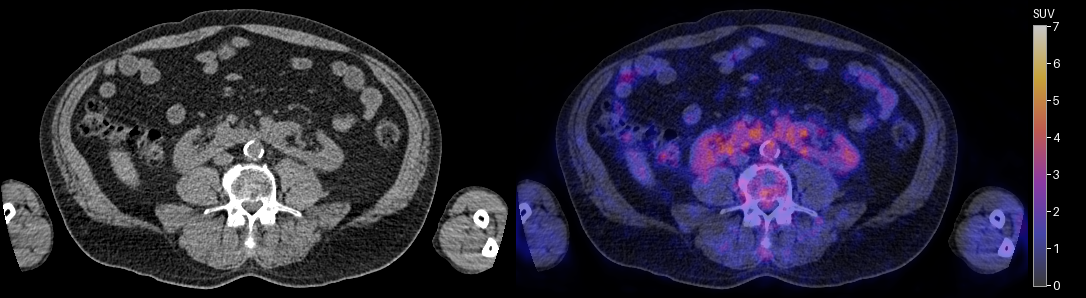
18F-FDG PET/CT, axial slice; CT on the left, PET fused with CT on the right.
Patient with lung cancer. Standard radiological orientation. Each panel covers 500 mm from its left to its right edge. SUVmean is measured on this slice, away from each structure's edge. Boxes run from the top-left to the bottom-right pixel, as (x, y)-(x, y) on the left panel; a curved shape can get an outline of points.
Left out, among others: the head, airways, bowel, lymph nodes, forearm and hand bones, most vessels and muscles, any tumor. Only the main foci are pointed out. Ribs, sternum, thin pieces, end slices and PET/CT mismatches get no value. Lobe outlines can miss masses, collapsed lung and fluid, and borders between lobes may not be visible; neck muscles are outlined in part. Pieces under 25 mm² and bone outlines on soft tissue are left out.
The slice passes through the abdomen.
Left kidney (300, 132)-(344, 170): SUVmean 2.6. Right kidney, (175, 131)-(202, 167), SUVmean 2.8. Liver (109, 149)-(137, 185): SUVmean 1.8. Aorta, (243, 140)-(263, 159), SUVmean 2.9. Inferior vena cava: (214, 152)-(233, 165). The left deep back muscles are at (258, 217)-(316, 264), SUVmean 1.2. Right deep back muscles, (183, 217)-(245, 267), SUVmean 1.1. The left psoas is at (277, 160)-(319, 207), SUVmean 0.9. Right psoas, (178, 168)-(220, 204), SUVmean 1.2. The vertebrae (parts of two levels) are at (204, 166)-(299, 228) and (234, 215)-(243, 225) and (261, 215)-(268, 222), SUVmean 2.2.